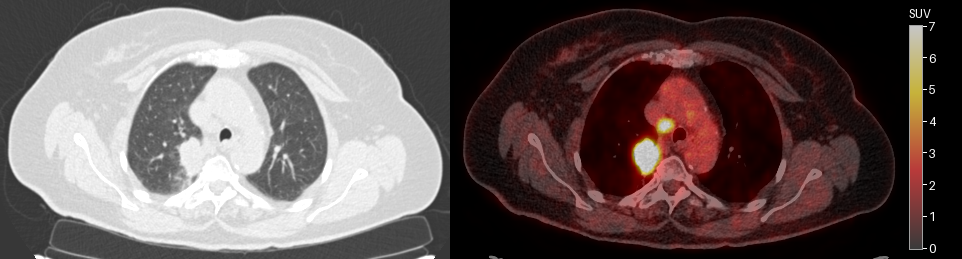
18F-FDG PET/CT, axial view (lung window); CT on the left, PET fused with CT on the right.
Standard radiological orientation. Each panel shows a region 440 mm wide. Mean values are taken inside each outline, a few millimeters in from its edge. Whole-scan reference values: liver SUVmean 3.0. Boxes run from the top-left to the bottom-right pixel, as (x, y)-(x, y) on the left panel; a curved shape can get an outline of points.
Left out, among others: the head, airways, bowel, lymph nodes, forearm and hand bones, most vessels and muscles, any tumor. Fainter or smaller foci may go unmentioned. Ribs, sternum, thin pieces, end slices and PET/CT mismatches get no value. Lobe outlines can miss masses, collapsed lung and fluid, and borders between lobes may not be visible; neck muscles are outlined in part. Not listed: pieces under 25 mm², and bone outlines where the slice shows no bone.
Thoracic level.
Left upper lobe (247, 62)-(327, 201): SUVmean 0.6, well below the liver. Right upper lobe (126, 62)-(216, 195): SUVmean 0.7, well below the liver. The aorta is at (208, 79)-(264, 172), SUVmean 2.3, below the liver. Left deep back muscles (222, 202)-(256, 222): SUVmean 0.9. Right deep back muscles, (179, 202)-(213, 221), SUVmean 1.1. Left scapula at outline (358, 169) (366, 171) (366, 175) (354, 181) (339, 201) (319, 211) (310, 220) (307, 220) (317, 209) (338, 199). Right scapula at outline (75, 134) (84, 138) (95, 168) (137, 208) (122, 205) (120, 194) (93, 169) (85, 150) (75, 141). The sternum is at (212, 49)-(243, 67). Vertebrae (parts of two levels) (203, 156)-(233, 179) and (185, 186)-(212, 207) and (223, 188)-(234, 193) and (208, 193)-(235, 211) and (236, 197)-(246, 204): SUVmean 1.3. Right ribs at (145, 59)-(179, 89) and (120, 153)-(125, 172) and outline (201, 175) (203, 177) (202, 185) (179, 205) (167, 202) (171, 197) (191, 186) and (134, 191)-(150, 201). Left ribs at (322, 160)-(330, 182) and (232, 176)-(267, 208) and (287, 200)-(310, 210).
A focus of increased uptake lies in the chest, right of the midline, next to the right upper lobe and the spine, at (178, 138)-(206, 174); peak above SUV 7, the top of the scale. There is a focus of increased uptake in the chest, near the midline, next to the right upper lobe (peak above SUV 7, the top of the scale), at (203, 118)-(219, 132).